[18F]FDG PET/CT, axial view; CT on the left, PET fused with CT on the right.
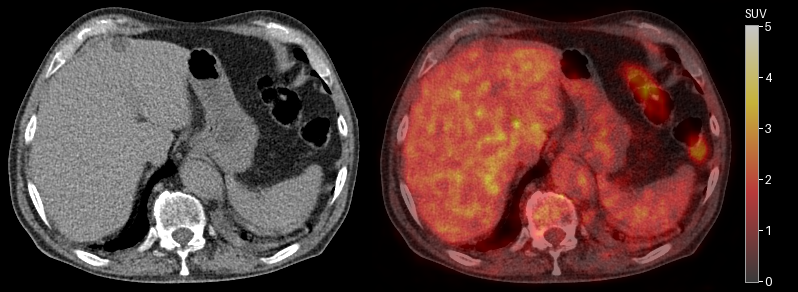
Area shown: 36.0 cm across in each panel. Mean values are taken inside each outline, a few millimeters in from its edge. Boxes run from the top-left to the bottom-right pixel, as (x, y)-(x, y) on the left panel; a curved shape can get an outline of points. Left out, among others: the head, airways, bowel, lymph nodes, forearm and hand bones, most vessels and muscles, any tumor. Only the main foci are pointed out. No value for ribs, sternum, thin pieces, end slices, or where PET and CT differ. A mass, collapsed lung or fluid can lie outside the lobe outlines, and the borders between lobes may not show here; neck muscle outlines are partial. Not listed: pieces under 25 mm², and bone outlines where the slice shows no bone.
Lower chest and upper abdomen.
On this slice:
- Liver: (32, 40)-(193, 240); SUVmean 2.1
- Right lower lobe: outline (169, 163) (173, 164) (174, 170) (160, 177) (146, 197) (148, 230) (145, 234) (133, 245) (119, 250) (93, 248) (93, 244) (111, 240) (130, 228) (137, 219) (147, 183)
- Left upper lobe: (295, 49)-(306, 60)
- Spleen: (226, 164)-(320, 230); SUVmean 1.6
- Stomach: (189, 47)-(259, 173); SUVmean 1.3
- Aorta: (181, 160)-(222, 199); SUVmean 1.7
- Inferior vena cava: (141, 146)-(162, 160)
- Left deep back muscles: (190, 251)-(249, 271); SUVmean 0.7
- Right deep back muscles: (120, 254)-(177, 273); SUVmean 0.8
- Vertebrae (parts of two levels): (154, 191)-(205, 247) and (177, 246)-(202, 274); SUVmean 1.9
- Right ribs: (46, 52)-(63, 76) and (26, 117)-(36, 142) and (29, 183)-(49, 227) and (140, 228)-(157, 249) and (77, 251)-(108, 265)
- Left ribs: (321, 69)-(331, 82) and (338, 117)-(346, 136) and (331, 167)-(345, 203) and (260, 244)-(296, 262)